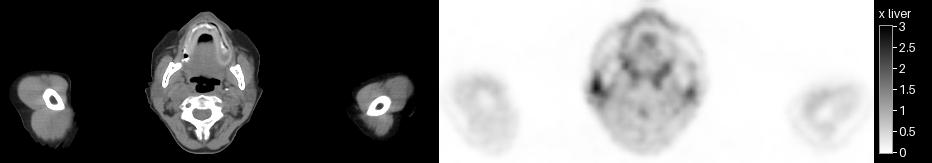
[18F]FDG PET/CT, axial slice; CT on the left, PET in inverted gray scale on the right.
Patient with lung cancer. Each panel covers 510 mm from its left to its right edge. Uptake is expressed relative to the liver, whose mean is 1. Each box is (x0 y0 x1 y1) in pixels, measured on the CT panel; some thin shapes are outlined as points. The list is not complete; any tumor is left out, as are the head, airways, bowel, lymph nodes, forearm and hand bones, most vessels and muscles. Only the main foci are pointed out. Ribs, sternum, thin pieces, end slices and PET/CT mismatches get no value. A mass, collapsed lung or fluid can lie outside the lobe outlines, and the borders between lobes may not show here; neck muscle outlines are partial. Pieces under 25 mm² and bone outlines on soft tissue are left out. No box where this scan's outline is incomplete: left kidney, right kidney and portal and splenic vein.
Level of the upper cervical spine.
Anatomy and uptake:
Left humerus: (368 96 390 114); mean uptake 0.6 times the liver's
Right humerus: (44 89 63 109); mean uptake 0.3 times the liver's
Cervical vertebra: (181 95 221 138); mean uptake 0.8 times the liver's
There is a focus of increased uptake at the level of the upper neck, far right of the midline (peak uptake 2.8 times the liver's mean), at (151 74 170 105). Focal uptake at the level of the upper neck, right of the midline, in front of the spine, at (182 55 202 81): peak uptake 2.0 times the liver's mean. Focal uptake at the level of the upper neck, far left of the midline, at (244 87 256 100): peak uptake 2.0 times the liver's mean. Focal uptake at the level of the upper neck, left of the midline, in front of the spine, at (212 62 231 88): peak uptake 1.9 times the liver's mean. A focus of increased uptake lies at the level of the upper neck, over 4 cm in front of the spine, near the midline, at (204 35 214 45); peak uptake 1.6 times the liver's mean.